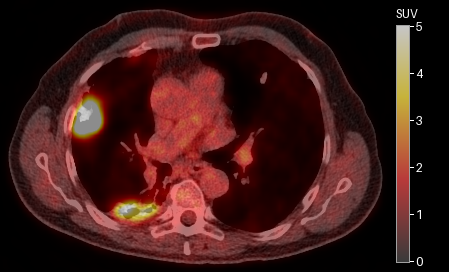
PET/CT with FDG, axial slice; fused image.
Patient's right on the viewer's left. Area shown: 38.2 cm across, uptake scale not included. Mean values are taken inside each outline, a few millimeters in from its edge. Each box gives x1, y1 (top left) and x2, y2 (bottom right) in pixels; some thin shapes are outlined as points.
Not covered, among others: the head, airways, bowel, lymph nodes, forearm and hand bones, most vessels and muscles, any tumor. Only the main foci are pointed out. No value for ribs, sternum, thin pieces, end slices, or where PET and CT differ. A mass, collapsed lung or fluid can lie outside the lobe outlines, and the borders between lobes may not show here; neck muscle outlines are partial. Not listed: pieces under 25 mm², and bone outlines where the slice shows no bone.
Thoracic level.
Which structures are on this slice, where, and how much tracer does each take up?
| Structure | Location | Uptake |
|---|---|---|
| lower lobe of the left lung | x1=214 y1=153 x2=321 y2=230 | mean SUV 0.5 |
| lower lobe of the right lung | x1=80 y1=174 x2=168 y2=212 | mean SUV 0.9 |
| middle lobe of the right lung | x1=72 y1=76 x2=153 y2=187 | mean SUV 0.6 |
| upper lobe of the left lung | x1=200 y1=40 x2=322 y2=159 | mean SUV 0.4 |
| upper lobe of the right lung | x1=91 y1=50 x2=154 y2=86 | - |
| aorta | x1=152 y1=79 x2=187 y2=116 and x1=200 y1=168 x2=228 y2=198 | mean SUV 1.6 |
| pulmonary artery | outline 200,71 213,73 220,80 219,98 213,113 197,127 179,152 158,159 155,156 158,145 191,106 191,79 and x1=240 y1=147 x2=253 y2=166 | mean SUV 1.7 |
| left paraspinal muscles | x1=192 y1=236 x2=236 y2=252 | mean SUV 1.1 |
| right paraspinal muscles | x1=140 y1=233 x2=182 y2=250 | mean SUV 0.9 |
| left scapula | outline 343,178 350,181 350,186 346,190 333,195 320,215 301,224 303,218 313,217 321,211 326,199 335,191 339,181 | - |
| right scapula | outline 41,153 47,157 47,168 51,181 60,188 68,199 76,201 80,205 81,211 65,200 52,185 47,173 36,163 36,157 | - |
| sternum | x1=192 y1=34 x2=219 y2=48 | - |
| vertebrae (parts of two levels) | x1=152 y1=180 x2=224 y2=239 and x1=185 y1=242 x2=190 y2=253 | mean SUV 1.7 |
| right ribs | x1=129 y1=47 x2=141 y2=53 and x1=80 y1=63 x2=100 y2=82 and x1=64 y1=108 x2=74 y2=133 and x1=66 y1=151 x2=76 y2=184 and outline 88,205 123,228 114,229 98,223 89,212 and x1=158 y1=208 x2=171 y2=221 | - |
| left ribs | x1=298 y1=60 x2=319 y2=92 and x1=323 y1=136 x2=328 y2=164 and x1=302 y1=187 x2=317 y2=212 and x1=205 y1=207 x2=215 y2=220 and x1=254 y1=224 x2=288 y2=240 | - |
There is a focus of increased uptake in the right lung field, in or next to the middle lobe of the right lung (peak above the display maximum of SUV 5), at x1=72 y1=97 x2=102 y2=136. There is a focus of increased uptake in the chest, right of the midline, next to the lower lobe of the right lung (peak above the display maximum of SUV 5), at x1=115 y1=202 x2=155 y2=219.